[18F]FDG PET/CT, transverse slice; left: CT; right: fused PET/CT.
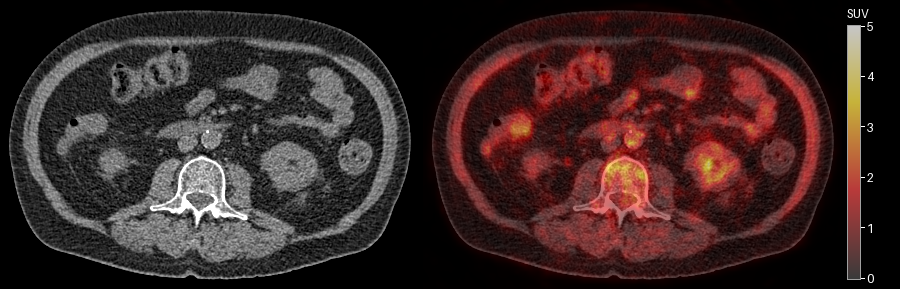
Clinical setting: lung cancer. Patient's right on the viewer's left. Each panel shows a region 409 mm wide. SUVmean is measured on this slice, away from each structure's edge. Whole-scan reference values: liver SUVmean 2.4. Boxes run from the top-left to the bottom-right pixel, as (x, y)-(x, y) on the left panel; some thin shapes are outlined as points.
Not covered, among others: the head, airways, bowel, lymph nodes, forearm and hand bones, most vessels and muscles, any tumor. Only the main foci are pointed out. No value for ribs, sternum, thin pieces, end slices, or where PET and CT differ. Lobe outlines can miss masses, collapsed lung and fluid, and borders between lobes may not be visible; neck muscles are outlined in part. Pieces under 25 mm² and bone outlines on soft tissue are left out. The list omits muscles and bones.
The slice passes through the abdomen.
Left kidney, (261, 142)-(317, 190), SUVmean 2.1, similar to the liver. The right kidney is at (99, 149)-(125, 173). Aorta (201, 129)-(222, 148): SUVmean 2.4, similar to the liver. The inferior vena cava is at (178, 135)-(197, 151), SUVmean 1.1, below the liver.